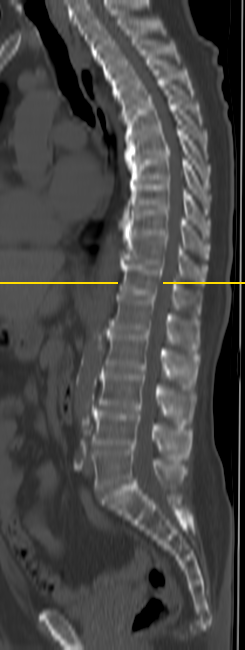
Sagittal CT along the spine; the yellow line, broken over the vertebra, marks the level of the next picture.
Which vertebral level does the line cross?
The slice is at T12.
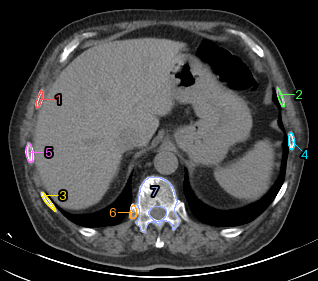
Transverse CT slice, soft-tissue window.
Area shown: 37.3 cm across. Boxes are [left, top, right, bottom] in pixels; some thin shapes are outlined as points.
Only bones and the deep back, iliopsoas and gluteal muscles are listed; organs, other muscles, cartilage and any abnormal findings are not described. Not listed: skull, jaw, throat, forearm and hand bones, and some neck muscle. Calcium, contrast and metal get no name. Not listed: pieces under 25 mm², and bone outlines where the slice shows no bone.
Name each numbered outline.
1: right 8th rib
2: left 8th rib
3: right 10th rib
4: left 9th rib
5: right 9th rib
6: right 12th rib
7: T12 vertebra
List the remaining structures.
Part of T11: [156, 239, 162, 247]
Left 10th rib: [274, 182, 286, 204]
Left 11th rib: [221, 229, 241, 237]
Left 12th rib: [177, 203, 186, 218]
Right 11th rib: [79, 228, 95, 235]
Left deep back muscles: [165, 226, 217, 253]
Right deep back muscles: [97, 227, 153, 252]